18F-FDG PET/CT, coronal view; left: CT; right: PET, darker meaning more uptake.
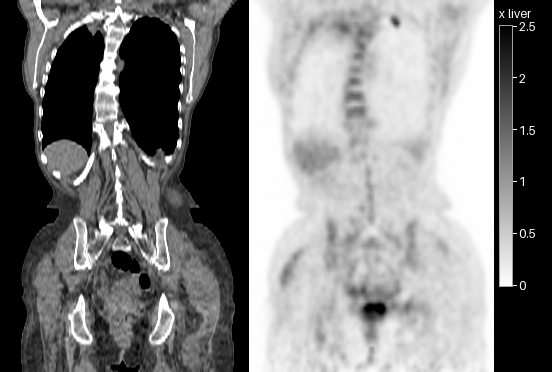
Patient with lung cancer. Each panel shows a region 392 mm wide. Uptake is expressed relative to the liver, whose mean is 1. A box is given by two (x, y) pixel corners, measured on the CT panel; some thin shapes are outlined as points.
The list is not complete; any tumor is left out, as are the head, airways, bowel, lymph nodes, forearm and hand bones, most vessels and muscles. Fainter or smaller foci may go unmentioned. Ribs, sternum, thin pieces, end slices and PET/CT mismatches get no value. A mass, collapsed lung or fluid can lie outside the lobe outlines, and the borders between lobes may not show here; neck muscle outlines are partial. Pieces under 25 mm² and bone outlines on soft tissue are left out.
The plane lies in the back part of the trunk.
Liver (46, 141)-(85, 174): mean uptake on this slice 1.0 times the whole liver's mean. Left lower lobe, (120, 44)-(178, 155), mean uptake 0.3 times the liver's. The right lower lobe is at (42, 38)-(103, 152), mean uptake 0.3 times the liver's. Left upper lobe (123, 19)-(180, 80): mean uptake 0.2 times the liver's. Right upper lobe (56, 25)-(93, 55) and (95, 34)-(101, 40): mean uptake 0.5 times the liver's. Aorta at (118, 59)-(123, 71). Left deep back muscles, (118, 147)-(158, 221) and (122, 0)-(136, 12), mean uptake 0.5 times the liver's. The right deep back muscles are at (80, 153)-(115, 224) and (98, 0)-(114, 12), mean uptake 0.5 times the liver's. The left gluteus maximus is at (185, 256)-(217, 315) and (184, 325)-(205, 368), mean uptake 0.4 times the liver's. Right gluteus maximus, (32, 256)-(59, 362), mean uptake 0.6 times the liver's. Left gluteus medius, (167, 225)-(189, 274), mean uptake 0.5 times the liver's. Right gluteus medius (55, 225)-(75, 277): mean uptake 0.4 times the liver's. The left hip bone is at (149, 294)-(173, 343), mean uptake 0.5 times the liver's. Left ilium, (152, 219)-(169, 271), mean uptake 1.0 times the liver's. The right hip bone is at (69, 294)-(92, 343), mean uptake 0.6 times the liver's. Right ilium (73, 219)-(89, 268): mean uptake 1.0 times the liver's. The sacrum is at (86, 228)-(112, 262) and (129, 228)-(154, 262) and (113, 238)-(130, 249), mean uptake 0.8 times the liver's. Left scapula at outline (185, 19) (193, 19) (194, 22) (194, 68) (191, 78) (190, 102) (186, 102) (186, 97) (190, 87) (194, 41) (192, 31) (186, 27). The right scapula is at outline (34, 0) (39, 0) (42, 15) (48, 22) (54, 22) (55, 19) (58, 19) (56, 24) (49, 27) (44, 34) (43, 43) (38, 50) (36, 87) (33, 87) (33, 84) (37, 50) (45, 28) (37, 15). The vertebrae (parts of 17 levels) are at (115, 0)-(120, 2) and (114, 6)-(122, 15) and (100, 13)-(115, 21) and (121, 16)-(132, 21) and (105, 25)-(123, 43) and (105, 41)-(118, 55) and (102, 53)-(114, 65) and (100, 66)-(113, 77) and (97, 78)-(115, 90) and (95, 91)-(117, 105) and (96, 106)-(117, 121) and (113, 122)-(122, 143) and (99, 125)-(109, 146) and (99, 141)-(104, 149) and (121, 141)-(126, 146) and (112, 150)-(115, 158) and (116, 166)-(119, 177) and (116, 178)-(120, 190) and (116, 191)-(121, 202) and (117, 200)-(121, 215) and (116, 216)-(126, 224) and (104, 222)-(107, 227) and (132, 225)-(137, 227), mean uptake 1.2 times the liver's. Right ribs at (83, 13)-(98, 24) and (64, 22)-(78, 37) and (103, 25)-(108, 30) and (52, 50)-(55, 58) and (46, 63)-(49, 71) and (42, 75)-(46, 83) and (40, 88)-(43, 96) and (39, 106)-(42, 118) and (93, 122)-(98, 130) and (38, 131)-(41, 140) and (42, 153)-(45, 162) and outline (92, 153) (92, 162) (90, 168) (86, 172) (85, 177) (83, 177) (82, 180) (79, 181) (79, 183) (74, 183) (76, 178) (78, 178) (79, 175) (82, 175) (85, 171) (88, 159) (90, 158) and (53, 172)-(59, 177). The left ribs are at (133, 13)-(139, 18) and (172, 28)-(178, 37) and (126, 28)-(128, 33) and (180, 44)-(184, 52) and (181, 56)-(185, 62) and (181, 69)-(184, 74) and (179, 84)-(182, 93) and (178, 100)-(180, 112) and (178, 119)-(181, 127) and (121, 119)-(128, 127) and (177, 138)-(180, 149) and (166, 156)-(170, 162) and (143, 156)-(152, 165).
Focal uptake in the left lung field, in or next to the left upper lobe, at (143, 19)-(149, 24): peak uptake 1.9 times the liver's mean. There is a focus of increased uptake in the lower neck or upper chest, right of the midline, next to a right rib (peak uptake 1.5 times the liver's mean), at (91, 25)-(98, 30).
There is increased uptake at (115, 303)-(136, 315) (peak above 2.5 times the liver's mean, the top of the scale).